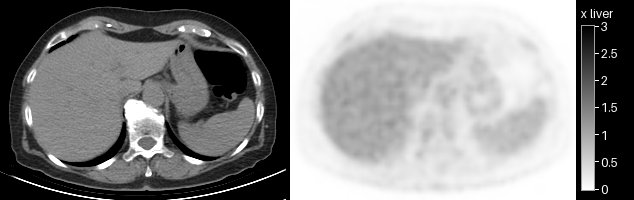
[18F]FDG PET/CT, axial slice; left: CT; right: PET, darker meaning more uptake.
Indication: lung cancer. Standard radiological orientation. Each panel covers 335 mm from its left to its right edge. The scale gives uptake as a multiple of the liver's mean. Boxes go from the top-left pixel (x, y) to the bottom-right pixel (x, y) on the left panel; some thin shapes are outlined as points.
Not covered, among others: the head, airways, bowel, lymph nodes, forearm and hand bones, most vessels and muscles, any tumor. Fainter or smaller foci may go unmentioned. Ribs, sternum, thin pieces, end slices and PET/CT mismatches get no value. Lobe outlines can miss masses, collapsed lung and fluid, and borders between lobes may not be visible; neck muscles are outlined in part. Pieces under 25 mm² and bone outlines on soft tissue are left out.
Lower chest and upper abdomen.
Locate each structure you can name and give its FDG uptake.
[{"structure": "liver", "location": "(31, 33) to (178, 161)", "uptake": "here 1.0 times the whole liver's mean"}, {"structure": "left lower lobe", "location": "(169, 130) to (198, 157)"}, {"structure": "right lower lobe", "location": "outline (124, 125) (125, 134) (121, 145) (112, 156) (92, 165) (77, 164) (95, 160) (107, 153) (118, 141)"}, {"structure": "spleen", "location": "(178, 97) to (254, 156)", "uptake": "mean uptake 0.7 times the liver's"}, {"structure": "stomach", "location": "(166, 43) to (208, 115)", "uptake": "mean uptake 0.6 times the liver's"}, {"structure": "aorta", "location": "(142, 83) to (163, 106)", "uptake": "mean uptake 0.8 times the liver's"}, {"structure": "left deep back muscles", "location": "(153, 157) to (195, 177)", "uptake": "mean uptake 0.3 times the liver's"}, {"structure": "right deep back muscles", "location": "(99, 159) to (143, 180)", "uptake": "mean uptake 0.3 times the liver's"}, {"structure": "vertebrae (parts of two levels)", "location": "(123, 112) to (172, 160) and (146, 168) to (150, 176)", "uptake": "mean uptake 0.7 times the liver's"}, {"structure": "right ribs", "location": "(47, 33) to (65, 48) and (27, 70) to (35, 82) and (26, 107) to (31, 125) and (49, 155) to (64, 166) and (98, 158) to (115, 168)"}, {"structure": "left ribs", "location": "(234, 44) to (246, 56) and (252, 73) to (260, 85) and (257, 103) to (262, 121) and (232, 140) to (247, 155) and (183, 156) to (201, 163)"}]